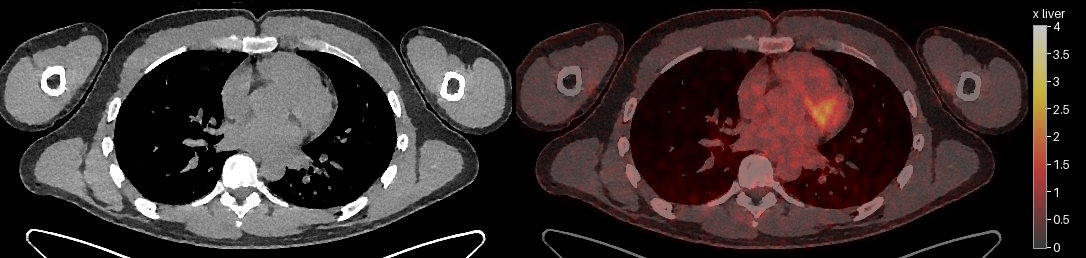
PET/CT with FDG, axial view; CT on the left, PET fused with CT on the right.
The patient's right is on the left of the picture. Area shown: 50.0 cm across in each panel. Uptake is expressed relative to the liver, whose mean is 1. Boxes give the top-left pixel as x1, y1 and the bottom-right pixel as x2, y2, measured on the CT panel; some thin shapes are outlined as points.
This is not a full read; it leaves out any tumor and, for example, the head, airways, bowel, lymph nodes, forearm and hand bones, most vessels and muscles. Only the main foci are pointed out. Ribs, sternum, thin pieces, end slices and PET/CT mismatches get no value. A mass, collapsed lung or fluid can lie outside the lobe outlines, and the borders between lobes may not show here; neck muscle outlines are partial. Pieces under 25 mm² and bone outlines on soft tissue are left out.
Thoracic level.
[{"structure": "left lower lobe", "location": "x1=269 y1=147 x2=387 y2=209", "uptake": "mean uptake 0.4 times the liver's"}, {"structure": "right lower lobe", "location": "x1=113 y1=116 x2=229 y2=204", "uptake": "mean uptake 0.3 times the liver's"}, {"structure": "right middle lobe", "location": "x1=118 y1=53 x2=244 y2=136", "uptake": "mean uptake 0.2 times the liver's"}, {"structure": "left upper lobe", "location": "x1=299 y1=50 x2=397 y2=164", "uptake": "mean uptake 0.2 times the liver's"}, {"structure": "right upper lobe", "location": "x1=176 y1=50 x2=241 y2=66"}, {"structure": "myocardium", "location": "x1=289 y1=83 x2=337 y2=131", "uptake": "mean uptake 1.5 times the liver's"}, {"structure": "left atrium", "location": "x1=231 y1=118 x2=300 y2=153", "uptake": "mean uptake 0.9 times the liver's"}, {"structure": "right atrium", "location": "x1=221 y1=72 x2=248 y2=119", "uptake": "mean uptake 0.8 times the liver's"}, {"structure": "left ventricle", "location": "x1=288 y1=103 x2=291 y2=111"}, {"structure": "right ventricle", "location": "x1=258 y1=54 x2=320 y2=94", "uptake": "mean uptake 0.9 times the liver's"}, {"structure": "aorta", "location": "x1=250 y1=90 x2=281 y2=116 and x1=261 y1=159 x2=284 y2=181", "uptake": "mean uptake 0.9 times the liver's"}, {"structure": "left deep back muscles", "location": "x1=246 y1=206 x2=296 y2=233", "uptake": "mean uptake 0.3 times the liver's"}, {"structure": "right deep back muscles", "location": "x1=192 y1=205 x2=234 y2=233", "uptake": "mean uptake 0.3 times the liver's"}, {"structure": "left humerus", "location": "x1=441 y1=71 x2=466 y2=100", "uptake": "mean uptake 0.1 times the liver's"}, {"structure": "right humerus", "location": "x1=41 y1=65 x2=65 y2=95", "uptake": "mean uptake 0.2 times the liver's"}, {"structure": "sternum", "location": "x1=240 y1=37 x2=275 y2=52"}, {"structure": "vertebrae (parts of two levels)", "location": "x1=238 y1=167 x2=257 y2=186 and x1=221 y1=191 x2=234 y2=201 and x1=245 y1=191 x2=258 y2=201 and x1=221 y1=200 x2=258 y2=218"}, {"structure": "right ribs", "location": "x1=147 y1=46 x2=188 y2=70 and x1=107 y1=97 x2=120 y2=119 and x1=103 y1=137 x2=111 y2=154 and x1=109 y1=163 x2=122 y2=185 and x1=190 y1=182 x2=222 y2=207 and x1=134 y1=199 x2=157 y2=218"}, {"structure": "left ribs", "location": "x1=323 y1=43 x2=359 y2=65 and x1=388 y1=89 x2=399 y2=114 and x1=397 y1=134 x2=407 y2=148 and x1=383 y1=165 x2=396 y2=185 and x1=258 y1=182 x2=291 y2=209 and x1=340 y1=197 x2=367 y2=219"}]